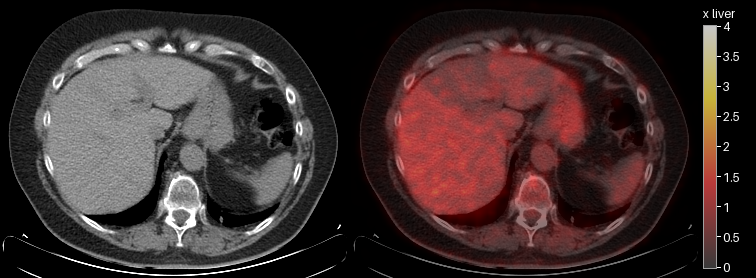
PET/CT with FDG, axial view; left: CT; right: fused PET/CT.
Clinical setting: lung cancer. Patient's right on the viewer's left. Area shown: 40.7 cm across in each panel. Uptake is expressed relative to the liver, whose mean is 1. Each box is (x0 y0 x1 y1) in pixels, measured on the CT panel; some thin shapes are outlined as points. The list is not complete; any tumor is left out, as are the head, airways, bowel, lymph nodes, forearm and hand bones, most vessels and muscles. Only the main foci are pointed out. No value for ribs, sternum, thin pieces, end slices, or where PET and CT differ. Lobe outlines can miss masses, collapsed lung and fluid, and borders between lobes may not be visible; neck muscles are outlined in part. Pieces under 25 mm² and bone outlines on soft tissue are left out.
Lower chest and upper abdomen.
| Structure | Location | Uptake |
|---|---|---|
| liver | (48 56 214 213) | here 1.0 times the whole liver's mean |
| left lower lobe | outline 208,202 220,212 234,215 255,214 277,206 264,218 230,227 210,213 | - |
| right lower lobe | outline 162,157 164,159 161,163 158,194 154,208 145,218 140,222 122,226 91,218 92,215 114,215 131,209 149,195 156,185 | - |
| spleen | (248 152 291 204) | mean uptake 0.6 times the liver's |
| stomach | (184 78 233 150) | mean uptake 1.0 times the liver's |
| aorta | (180 145 206 171) | mean uptake 0.7 times the liver's |
| inferior vena cava | (150 125 164 138) | - |
| portal and splenic vein | (142 97 150 106) | - |
| left deep back muscles | (184 230 229 252) | mean uptake 0.5 times the liver's |
| right deep back muscles | (127 227 174 249) | mean uptake 0.4 times the liver's |
| vertebrae (parts of two levels) | (164 176 200 223) and (166 220 195 245) | mean uptake 1.0 times the liver's |
| right ribs | (76 58 81 66) and (53 75 63 89) and (44 112 49 127) and (45 156 53 174) and (82 216 113 233) | - |
| left ribs | (258 60 273 73) and (286 89 294 104) and (296 123 301 135) and (293 164 300 183) and (245 218 272 235) | - |